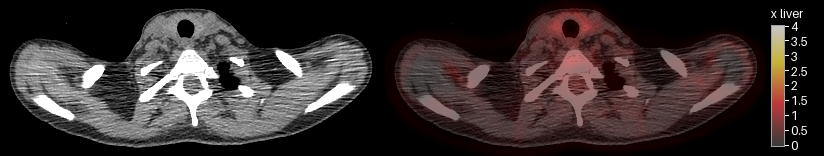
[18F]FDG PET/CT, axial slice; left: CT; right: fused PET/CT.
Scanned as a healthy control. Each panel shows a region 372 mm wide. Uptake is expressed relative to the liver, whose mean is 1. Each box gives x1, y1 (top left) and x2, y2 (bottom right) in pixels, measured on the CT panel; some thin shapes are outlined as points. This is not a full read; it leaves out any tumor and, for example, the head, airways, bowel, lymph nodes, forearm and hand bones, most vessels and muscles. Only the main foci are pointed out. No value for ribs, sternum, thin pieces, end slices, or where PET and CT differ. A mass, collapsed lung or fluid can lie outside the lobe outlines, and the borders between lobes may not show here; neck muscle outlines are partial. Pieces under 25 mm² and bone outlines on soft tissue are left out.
Lower neck and top of the chest.
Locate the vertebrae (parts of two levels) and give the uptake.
At x1=174 y1=51 x2=207 y2=73 and x1=197 y1=74 x2=207 y2=87 and outline 182,75 182,90 191,97 205,89 212,91 196,106 196,125 193,125 193,117 186,101 176,94 165,93 165,88 173,86; about 0.8 x liver.
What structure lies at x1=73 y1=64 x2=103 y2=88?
Right clavicle.
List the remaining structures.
Left scapula: outline 339,54 347,55 353,65 352,87 333,100 306,111 337,83 338,77 330,65; about 0.2 x liver
Left paraspinal muscles: x1=199 y1=98 x2=221 y2=124; about 0.3 x liver
Right ribs: x1=142 y1=63 x2=157 y2=74 and x1=139 y1=70 x2=174 y2=101
Right lobe of the thyroid: x1=168 y1=16 x2=184 y2=37
Right humerus: x1=32 y1=62 x2=47 y2=75
Right scapula: outline 45,69 49,82 42,86 42,90 69,112 72,118 54,113 34,99 33,77
Left ribs: x1=229 y1=57 x2=242 y2=65 and x1=207 y1=67 x2=217 y2=77 and x1=238 y1=86 x2=252 y2=96
Left lobe of the thyroid: x1=185 y1=16 x2=202 y2=37
Left clavicle: x1=276 y1=50 x2=311 y2=75
Right paraspinal muscles: x1=160 y1=97 x2=187 y2=122; about 0.3 x liver